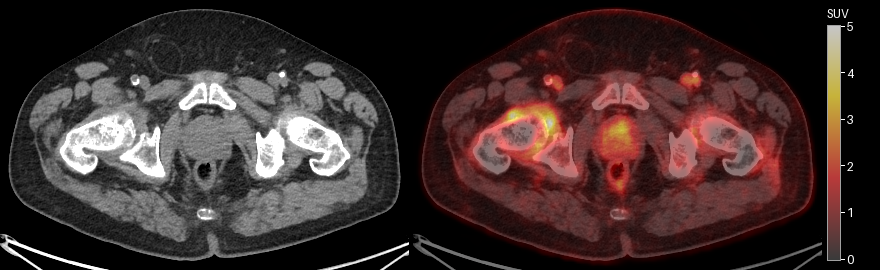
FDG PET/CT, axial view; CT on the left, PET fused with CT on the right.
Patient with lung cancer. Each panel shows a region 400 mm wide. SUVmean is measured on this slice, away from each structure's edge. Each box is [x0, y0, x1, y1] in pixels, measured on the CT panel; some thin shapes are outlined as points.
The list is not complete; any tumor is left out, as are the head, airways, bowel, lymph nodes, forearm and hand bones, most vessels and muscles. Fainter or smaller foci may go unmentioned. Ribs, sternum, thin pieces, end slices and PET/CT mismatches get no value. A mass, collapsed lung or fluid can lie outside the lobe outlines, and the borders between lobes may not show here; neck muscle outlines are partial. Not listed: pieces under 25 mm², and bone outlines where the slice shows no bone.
Pelvic level.
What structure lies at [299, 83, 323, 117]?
Left iliopsoas, SUVmean about 0.7.
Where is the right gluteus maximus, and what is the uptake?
Outline 53,170 105,190 152,193 165,201 181,219 183,233 179,238 167,237 103,211 57,186 51,178; SUVmean about 0.6.
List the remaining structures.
Right femur: [60, 111, 136, 172]; SUVmean about 0.7
Left gluteus maximus: [232, 169, 364, 234]; SUVmean about 0.6
Left femoral vein: [269, 75, 277, 83]
Right ischium: [120, 127, 164, 177]; SUVmean about 1.2
Right femoral vein: [139, 77, 149, 88]
Left pubic bone: [209, 83, 235, 109]; SUVmean about 1.2
Right iliopsoas: [92, 79, 123, 103]; SUVmean about 0.6
Left femur: [275, 112, 349, 174]; SUVmean about 0.6
Right femoral artery: [130, 75, 138, 83]
Right pubic bone: [179, 82, 205, 109]; SUVmean about 1.1
Left ischium: [256, 131, 284, 177]; SUVmean about 1.1
Coccyx or lowest sacrum: [197, 209, 214, 219]
There is also increased uptake at [133, 118, 139, 128] and [96, 113, 102, 118] (highest among them: peak over SUV 5, where the scale ends).